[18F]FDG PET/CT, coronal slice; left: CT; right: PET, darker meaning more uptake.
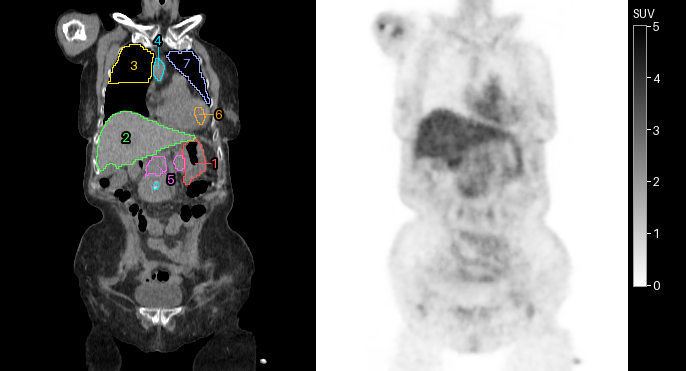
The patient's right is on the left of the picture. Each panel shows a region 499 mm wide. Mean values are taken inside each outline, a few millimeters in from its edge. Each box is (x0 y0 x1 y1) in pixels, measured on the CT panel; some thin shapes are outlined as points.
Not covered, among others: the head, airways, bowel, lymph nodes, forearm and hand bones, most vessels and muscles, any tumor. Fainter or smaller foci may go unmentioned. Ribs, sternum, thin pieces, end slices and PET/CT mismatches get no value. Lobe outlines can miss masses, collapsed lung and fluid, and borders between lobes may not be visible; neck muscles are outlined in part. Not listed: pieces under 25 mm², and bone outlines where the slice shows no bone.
The plane lies in the front part of the trunk.
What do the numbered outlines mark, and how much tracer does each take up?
1: stomach with its contents, mean SUV 1.9, below the liver
2: liver, mean SUV 3.2
3: upper lobe of the right lung, mean SUV 0.5, well below the liver
4: aorta
5: pancreas, mean SUV 2.0, below the liver
6: left ventricle
7: upper lobe of the left lung, mean SUV 0.5, well below the liver
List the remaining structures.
Bladder: (135 283 181 308); SUV up to 1.4 here
Gallbladder: (101 164 116 175); mean SUV 1.4, below the liver
Middle lobe of the right lung: (104 83 148 117); mean SUV 0.5, well below the liver
Heart muscle: (186 98 209 127)
Right atrium: (147 86 150 92)
Right ventricle: (156 79 195 129); mean SUV 2.5, below the liver
Pulmonary artery: (172 74 182 80)
Left pubis: (160 308 180 324); mean SUV 1.5
Right pubis: (139 308 158 323); mean SUV 1.7
Left clavicle: (169 16 200 39); mean SUV 0.8
Right clavicle: outline 114,14 122,14 135,26 153,26 157,28 155,38 150,39 132,25 118,22 113,17; mean SUV 0.8
Right humerus: (63 19 84 41); mean SUV 1.5
Sternum: (165 37 178 48) and (155 37 161 43)
Right ribs: (132 33 138 43) and (118 47 121 52) and (108 70 109 76) and (102 90 104 96) and (101 105 103 113) and (97 120 101 126) and (94 135 97 143) and (93 160 97 173)
Left ribs: (199 58 201 64) and (206 81 207 87) and (210 100 212 106) and (211 118 214 126) and (213 130 217 140) and (218 148 221 159)